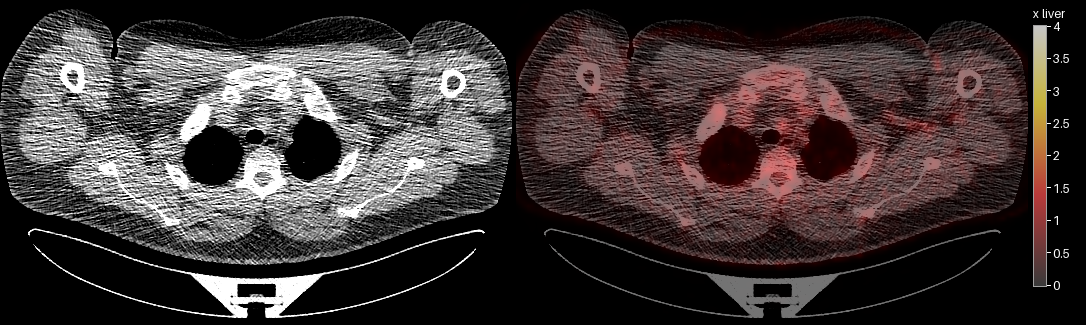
FDG PET/CT, axial slice; left: CT; right: fused PET/CT.
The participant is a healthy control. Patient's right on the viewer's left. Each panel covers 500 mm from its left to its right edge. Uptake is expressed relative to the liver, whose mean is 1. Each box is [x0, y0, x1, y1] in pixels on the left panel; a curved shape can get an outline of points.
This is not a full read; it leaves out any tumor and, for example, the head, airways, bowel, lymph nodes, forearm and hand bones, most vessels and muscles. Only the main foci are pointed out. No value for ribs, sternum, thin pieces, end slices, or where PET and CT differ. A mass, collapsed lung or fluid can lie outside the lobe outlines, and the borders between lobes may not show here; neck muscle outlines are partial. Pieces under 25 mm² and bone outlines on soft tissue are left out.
The slice passes through the thoracic inlet.
Outlined structures:
Left upper lobe: [287, 124, 337, 177]; mean uptake 0.3 times the liver's
Right upper lobe: [187, 130, 240, 181]; mean uptake 0.3 times the liver's
Left deep back muscles: [268, 190, 300, 218]; mean uptake 0.5 times the liver's
Right deep back muscles: [224, 190, 259, 219]; mean uptake 0.4 times the liver's
Left clavicle: [273, 82, 292, 99]; mean uptake 0.7 times the liver's
Right clavicle: [218, 84, 240, 103]; mean uptake 0.8 times the liver's
Left humerus: [440, 68, 465, 97]; mean uptake 0.4 times the liver's
Right humerus: [60, 61, 85, 92]; mean uptake 0.4 times the liver's
Left scapula: [377, 157, 424, 196] and [340, 199, 373, 216]
Right scapula: outline 108,162 115,164 119,181 128,192 135,198 154,205 164,215 176,219 177,222 166,224 161,215 151,206 131,197 113,175 102,172 99,166
Sternum: [225, 64, 290, 89]
Vertebra: [235, 151, 287, 198]; mean uptake 1.0 times the liver's
Right ribs: [180, 105, 210, 141] and [166, 165, 188, 189]
Left ribs: [304, 80, 336, 122] and [331, 153, 356, 182]